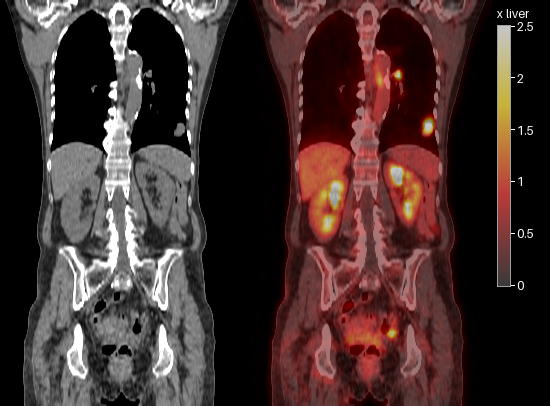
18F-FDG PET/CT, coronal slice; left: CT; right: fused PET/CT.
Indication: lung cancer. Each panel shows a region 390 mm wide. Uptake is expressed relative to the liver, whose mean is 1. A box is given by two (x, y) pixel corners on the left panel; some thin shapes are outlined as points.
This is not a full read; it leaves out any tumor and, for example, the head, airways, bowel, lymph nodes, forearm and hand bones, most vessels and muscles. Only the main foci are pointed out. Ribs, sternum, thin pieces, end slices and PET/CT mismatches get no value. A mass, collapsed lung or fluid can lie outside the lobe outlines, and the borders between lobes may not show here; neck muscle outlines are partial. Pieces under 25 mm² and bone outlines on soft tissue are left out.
The plane lies in the back part of the trunk.
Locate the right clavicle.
At (65, 0)-(76, 5).
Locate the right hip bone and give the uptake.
At (67, 325)-(87, 377); mean uptake 0.4 times the liver's.
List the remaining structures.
Right gluteus maximus: (34, 303)-(50, 386); mean uptake 0.3 times the liver's
Right gluteus medius: (51, 253)-(71, 314); mean uptake 0.3 times the liver's
Aorta: (125, 53)-(141, 124); mean uptake 0.7 times the liver's
Right humerus: (26, 0)-(49, 18); mean uptake 0.3 times the liver's
Left hip bone: (152, 325)-(173, 377); mean uptake 0.3 times the liver's
Sacrum: (84, 259)-(115, 296) and (130, 259)-(157, 296) and (111, 275)-(131, 286); mean uptake 0.5 times the liver's
Right deep back muscles: (100, 0)-(114, 8)
Right lower lobe: (51, 56)-(116, 149); mean uptake 0.3 times the liver's
Left psoas: (133, 181)-(143, 211)
Left kidney: (135, 162)-(174, 224); mean uptake 1.4 times the liver's
Right adrenal gland: (100, 159)-(101, 165)
Left ribs: (132, 9)-(140, 18) and (176, 25)-(183, 40) and (185, 50)-(189, 58) and (188, 66)-(191, 74) and (188, 81)-(191, 90) and (186, 94)-(190, 102) and (185, 109)-(188, 118) and (188, 131)-(190, 143) and (191, 162)-(193, 174) and (188, 197)-(190, 205)
Left upper lobe: (128, 9)-(187, 77); mean uptake 0.2 times the liver's
Liver: (51, 144)-(101, 199); here 1.1 times the whole liver's mean
Left gluteus maximus: (186, 300)-(204, 402); mean uptake 0.3 times the liver's
Left deep back muscles: (124, 0)-(135, 8)
Vertebrae (parts of 13 levels): (111, 3)-(128, 11) and (108, 12)-(129, 27) and (111, 28)-(127, 43) and (111, 44)-(125, 58) and (118, 59)-(121, 61) and (108, 112)-(124, 127) and (108, 128)-(129, 143) and (105, 144)-(130, 161) and (105, 166)-(129, 183) and (106, 187)-(114, 199) and (123, 187)-(129, 196) and (125, 206)-(136, 221) and (106, 209)-(112, 221) and (97, 222)-(117, 243) and (125, 222)-(143, 239) and (95, 240)-(117, 258) and (127, 240)-(147, 255); mean uptake 0.6 times the liver's
Left ilium: (153, 250)-(181, 308); mean uptake 0.5 times the liver's
Left lower lobe: (131, 69)-(190, 155) and (142, 62)-(152, 71); mean uptake 0.3 times the liver's
Left scapula: outline (175, 0) (181, 0) (184, 6) (185, 3) (190, 3) (193, 11) (197, 12) (197, 15) (202, 16) (202, 18) (199, 18) (198, 21) (193, 21) (188, 15) (186, 8) (181, 8) (180, 11) (173, 11) (171, 6)
Left humerus: (191, 0)-(217, 18); mean uptake 0.1 times the liver's
Spleen: (141, 144)-(190, 180); mean uptake 0.7 times the liver's
Right scapula: (38, 0)-(70, 27); mean uptake 0.3 times the liver's
Right kidney: (61, 175)-(99, 243); mean uptake 1.3 times the liver's
Left clavicle: (163, 0)-(171, 5)
Left gluteus medius: (169, 259)-(187, 321); mean uptake 0.2 times the liver's
Right psoas: (93, 187)-(104, 230)
Right ribs: (98, 12)-(104, 15) and (58, 28)-(66, 43) and (52, 53)-(55, 61) and (51, 69)-(53, 80) and (51, 84)-(53, 93) and (51, 97)-(54, 105) and (51, 112)-(54, 121) and (50, 134)-(52, 143) and (48, 159)-(50, 171) and (49, 194)-(51, 199)
Right ilium: (59, 247)-(86, 308); mean uptake 0.5 times the liver's
Right upper lobe: (55, 12)-(111, 68); mean uptake 0.2 times the liver's
On PET there is increased uptake at (143, 169)-(154, 183) and (157, 203)-(162, 214), in or next to the left kidney (brightest of these: peak over 2.5 x liver, where the scale ends). Increased uptake in or close to the right kidney lies at (77, 215)-(83, 230) and (81, 181)-(92, 205); highest among them: peak over 2.5 x liver, where the scale ends.
Focal uptake in the chest, left of the midline, next to the left lower lobe, at (175, 119)-(185, 133): peak over 2.5 x liver, where the scale ends. Focal uptake in the chest, left of the midline, next to the left lower lobe, at (149, 72)-(153, 77): peak over 2.5 x liver, where the scale ends.
There is increased uptake at (142, 331)-(146, 336) (peak uptake 2.2 times the liver's mean).